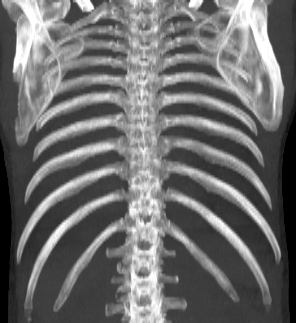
Thick-slab coronal CT projection of the posterior ribs.
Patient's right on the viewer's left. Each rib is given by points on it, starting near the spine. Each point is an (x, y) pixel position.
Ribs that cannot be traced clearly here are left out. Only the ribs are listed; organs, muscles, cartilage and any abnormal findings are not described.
Right 1st rib: (114, 8) (94, 12)
Right 2nd rib: (114, 17) (74, 25)
Right 3rd rib: (115, 32) (94, 30)
Right 4th rib: (116, 46) (95, 44)
Right 5th rib: (115, 63) (94, 61) (73, 66)
Right 6th rib: (114, 80) (93, 80) (72, 84)
Right 7th rib: (113, 96) (92, 99) (71, 104)
Right 8th rib: (112, 120) (92, 124) (71, 131)
Right 9th rib: (113, 144) (93, 149) (73, 158)
Right 10th rib: (115, 169) (94, 176) (74, 186)
Right 11th rib: (116, 195) (95, 204) (74, 218)
Right 12th rib: (115, 226) (93, 248) (71, 278)
Left 1st rib: (173, 5) (193, 8)
Left 2nd rib: (173, 14)
Left 3rd rib: (173, 28) (193, 25)
Left 4th rib: (174, 43)
Left 5th rib: (174, 60) (194, 59)
Left 6th rib: (172, 79) (193, 77) (213, 82)
Left 7th rib: (171, 97) (192, 97) (212, 103)
Left 8th rib: (171, 120) (192, 121) (212, 128)
Left 9th rib: (171, 143) (192, 145) (214, 156)
Left 10th rib: (173, 166) (194, 174) (216, 185)
Left 11th rib: (174, 195) (195, 205) (215, 222)
Left 12th rib: (173, 230) (193, 248) (213, 269)